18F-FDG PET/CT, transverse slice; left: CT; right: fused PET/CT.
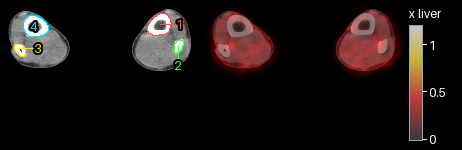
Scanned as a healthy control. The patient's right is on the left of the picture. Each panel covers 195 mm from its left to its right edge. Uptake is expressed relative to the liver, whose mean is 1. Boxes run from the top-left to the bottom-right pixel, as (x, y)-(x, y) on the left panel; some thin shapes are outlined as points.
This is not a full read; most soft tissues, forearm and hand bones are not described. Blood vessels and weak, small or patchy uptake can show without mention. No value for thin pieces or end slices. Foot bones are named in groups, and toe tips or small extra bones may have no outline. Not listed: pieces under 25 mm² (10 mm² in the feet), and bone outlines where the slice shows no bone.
Lower legs.
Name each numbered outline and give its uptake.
1: left tibia, mean uptake 0.1 times the liver's
2: left fibula
3: right fibula
4: right tibia, mean uptake 0.1 times the liver's